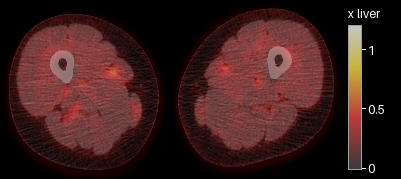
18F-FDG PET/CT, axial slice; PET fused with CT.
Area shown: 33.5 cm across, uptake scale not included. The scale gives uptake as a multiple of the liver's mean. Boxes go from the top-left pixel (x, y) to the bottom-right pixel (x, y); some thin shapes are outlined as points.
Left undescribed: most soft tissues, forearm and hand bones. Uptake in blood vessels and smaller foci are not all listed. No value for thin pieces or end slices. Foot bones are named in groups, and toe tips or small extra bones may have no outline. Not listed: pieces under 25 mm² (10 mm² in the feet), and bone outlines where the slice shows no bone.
Thigh level.
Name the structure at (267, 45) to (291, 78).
Left femur, mean uptake 0.1 times the liver's.
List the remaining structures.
Right femur: (50, 50) to (74, 83); mean uptake 0.1 times the liver's